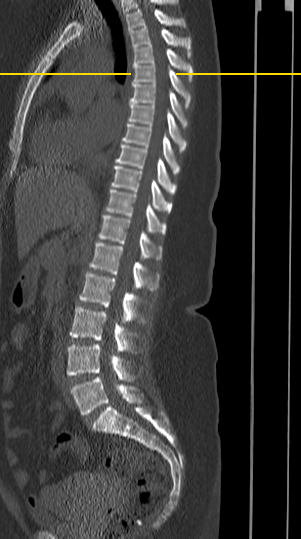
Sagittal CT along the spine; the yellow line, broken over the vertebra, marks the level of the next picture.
Level: T5.
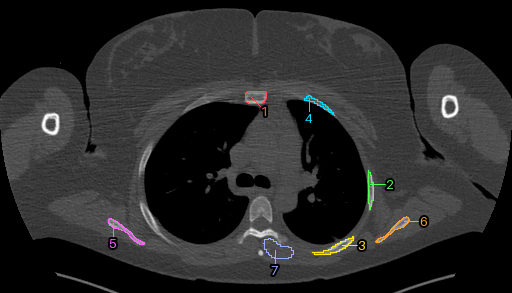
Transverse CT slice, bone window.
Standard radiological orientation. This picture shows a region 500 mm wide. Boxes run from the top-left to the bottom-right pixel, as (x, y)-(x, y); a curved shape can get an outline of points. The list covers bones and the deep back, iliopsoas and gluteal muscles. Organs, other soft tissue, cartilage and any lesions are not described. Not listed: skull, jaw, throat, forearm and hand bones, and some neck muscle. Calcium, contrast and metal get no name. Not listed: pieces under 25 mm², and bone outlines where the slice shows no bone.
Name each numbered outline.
1: sternum
2: left rib
3: left rib
4: left rib
5: right scapula
6: left scapula
7: left paraspinal muscles
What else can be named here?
T5: (249, 196)-(271, 222) and outline (251, 227) (258, 232) (266, 229) (274, 230) (278, 235) (282, 236) (283, 242) (278, 243) (277, 238) (270, 234) (262, 237) (248, 234) (242, 239) (242, 242) (238, 243) (238, 236)
Left humerus: (441, 94)-(458, 118)
Right humerus: (41, 112)-(59, 135)
Right paraspinal muscles: (228, 238)-(256, 257)
Right ribs: (184, 96)-(208, 111) and (138, 142)-(151, 175) and (140, 201)-(170, 242)